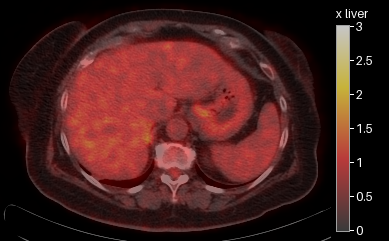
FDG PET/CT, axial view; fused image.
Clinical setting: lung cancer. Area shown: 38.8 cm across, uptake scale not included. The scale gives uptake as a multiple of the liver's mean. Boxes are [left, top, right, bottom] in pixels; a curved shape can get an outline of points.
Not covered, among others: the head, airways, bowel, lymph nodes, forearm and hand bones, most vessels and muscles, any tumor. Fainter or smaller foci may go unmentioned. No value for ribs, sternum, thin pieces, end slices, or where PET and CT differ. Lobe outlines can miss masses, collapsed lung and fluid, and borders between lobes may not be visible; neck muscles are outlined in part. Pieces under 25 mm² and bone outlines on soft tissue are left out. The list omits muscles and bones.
Level of the lung bases and upper abdomen.
Outlined structures:
- Left kidney: [204, 157, 208, 165]
- Liver: [66, 42, 230, 179]; here 1.0 times the whole liver's mean
- Left lower lobe: [197, 167, 220, 185]
- Right lower lobe: [104, 168, 151, 186]
- Spleen: [212, 102, 279, 181]; mean uptake 0.8 times the liver's
- Stomach: [188, 69, 253, 139]; mean uptake 0.9 times the liver's
- Aorta: [166, 118, 187, 139]; mean uptake 0.7 times the liver's
- Inferior vena cava: [148, 112, 160, 121]